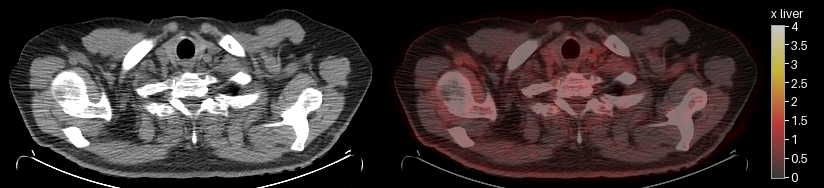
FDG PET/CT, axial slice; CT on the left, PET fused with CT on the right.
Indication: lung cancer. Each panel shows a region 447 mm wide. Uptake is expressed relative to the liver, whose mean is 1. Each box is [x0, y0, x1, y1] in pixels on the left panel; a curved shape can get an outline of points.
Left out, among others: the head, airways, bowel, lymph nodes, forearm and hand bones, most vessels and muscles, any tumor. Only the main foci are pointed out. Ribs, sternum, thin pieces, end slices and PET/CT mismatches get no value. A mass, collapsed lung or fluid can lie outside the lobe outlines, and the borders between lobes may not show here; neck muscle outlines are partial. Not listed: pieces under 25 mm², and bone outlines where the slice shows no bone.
Level of the thoracic inlet.
Left thyroid lobe at [197, 40, 205, 58]. Right thyroid lobe: [166, 46, 175, 64]. The left deep back muscles are at [199, 113, 224, 142], mean uptake 0.4 times the liver's. The right deep back muscles are at [160, 112, 187, 139], mean uptake 0.4 times the liver's. Left clavicle: [221, 36, 244, 56]. Right clavicle, [123, 42, 150, 69], mean uptake 0.2 times the liver's. Right humerus, [51, 71, 87, 111], mean uptake 0.3 times the liver's. Left scapula [281, 88, 321, 150]: mean uptake 0.4 times the liver's. The right scapula is at [66, 94, 110, 118] and [63, 127, 87, 146], mean uptake 0.6 times the liver's. Vertebrae (parts of three levels) [182, 73, 195, 77] and [170, 77, 206, 114] and [202, 99, 226, 114] and [157, 105, 172, 116]: mean uptake 0.7 times the liver's. The right ribs are at [136, 82, 173, 96] and [145, 103, 159, 112]. The left ribs are at [232, 71, 250, 84] and [215, 95, 256, 107].